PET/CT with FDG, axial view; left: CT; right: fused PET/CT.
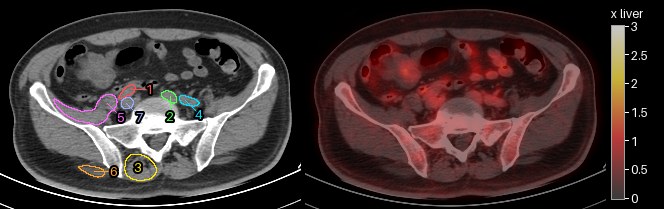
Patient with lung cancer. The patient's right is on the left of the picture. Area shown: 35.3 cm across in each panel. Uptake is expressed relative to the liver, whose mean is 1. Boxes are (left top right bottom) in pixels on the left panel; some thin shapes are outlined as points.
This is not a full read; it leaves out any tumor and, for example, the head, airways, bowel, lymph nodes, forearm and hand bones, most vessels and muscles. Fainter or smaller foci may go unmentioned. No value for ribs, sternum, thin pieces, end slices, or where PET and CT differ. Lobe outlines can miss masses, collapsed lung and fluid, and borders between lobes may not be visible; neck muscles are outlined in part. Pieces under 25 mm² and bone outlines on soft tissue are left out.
Pelvis.
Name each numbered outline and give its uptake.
1: right iliac artery
2: left iliac vein
3: right deep back muscles, mean uptake 0.3 times the liver's
4: left iliac artery
5: right iliopsoas, mean uptake 0.3 times the liver's
6: right gluteus maximus
7: right iliac vein
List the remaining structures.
Left deep back muscles: (165 152 193 177); mean uptake 0.3 times the liver's
Left gluteus maximus: (221 159 229 161)
Left gluteus medius: (217 87 275 152); mean uptake 0.2 times the liver's
Right gluteus medius: (31 106 99 160); mean uptake 0.3 times the liver's
Left iliopsoas: outline 254,74 257,76 254,89 235,106 212,113 200,98 201,92 206,88 211,91 215,101 234,95 245,87; mean uptake 0.2 times the liver's
Left ilium: outline 265,64 274,70 268,88 225,120 213,145 212,157 198,170 195,155 208,119 241,106 254,91 259,69; mean uptake 0.6 times the liver's
Right ilium: outline 35,83 44,86 48,98 59,112 79,124 92,125 103,133 119,153 121,176 112,173 94,141 84,130 39,104 30,92; mean uptake 0.6 times the liver's
Sacrum: (103 109 206 160); mean uptake 0.6 times the liver's